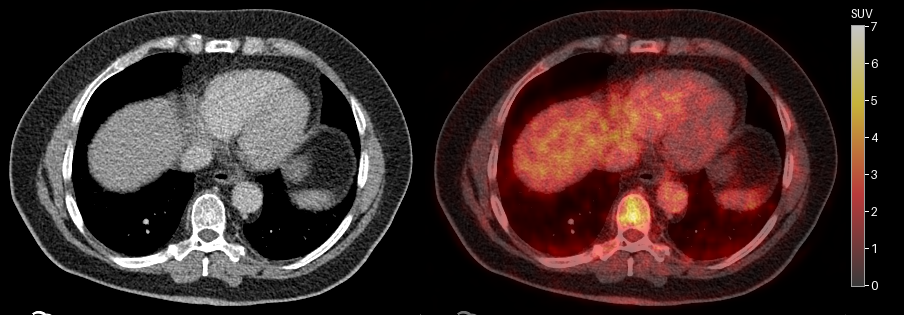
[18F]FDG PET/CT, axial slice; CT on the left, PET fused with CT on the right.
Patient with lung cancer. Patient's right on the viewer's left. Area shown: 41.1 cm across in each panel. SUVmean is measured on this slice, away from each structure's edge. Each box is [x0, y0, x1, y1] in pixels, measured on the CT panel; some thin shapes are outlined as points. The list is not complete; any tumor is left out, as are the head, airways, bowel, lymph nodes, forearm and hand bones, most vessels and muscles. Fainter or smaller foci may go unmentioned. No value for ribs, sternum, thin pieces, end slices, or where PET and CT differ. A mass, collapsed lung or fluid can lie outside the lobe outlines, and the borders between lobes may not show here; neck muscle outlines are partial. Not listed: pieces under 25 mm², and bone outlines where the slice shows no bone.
Lower chest and upper abdomen.
The liver is at [91, 100, 181, 188], SUVmean 3.1. Left lower lobe [243, 172, 355, 259] and [340, 126, 359, 156]: SUVmean 1.1. The right lower lobe is at [73, 114, 193, 256], SUVmean 1.0. Right middle lobe [83, 53, 185, 117]: SUVmean 0.4. The left upper lobe is at [322, 77, 355, 126], SUVmean 0.2. Spleen at [296, 190, 329, 205]. Stomach: [286, 160, 307, 179]. Myocardium, outline 290,83 304,90 309,98 309,122 298,145 282,162 269,168 257,166 248,155 264,154 285,139 302,111 302,100 296,94 280,100 269,117 244,141 242,148 234,136 234,129 268,95, SUVmean 2.0. Right atrium [188, 106, 225, 148]: SUVmean 3.0. The left ventricle is at [243, 95, 301, 154], SUVmean 1.4. Right ventricle, [200, 69, 290, 131], SUVmean 2.2. Aorta, [231, 181, 262, 213], SUVmean 2.8. Inferior vena cava: [182, 146, 212, 169]. The left deep back muscles are at [210, 254, 253, 279], SUVmean 1.3. The right deep back muscles are at [166, 252, 201, 277], SUVmean 1.3. Sternum: [206, 41, 234, 51]. Vertebrae (parts of two levels), [174, 194, 239, 260] and [203, 258, 207, 274], SUVmean 3.8. Right ribs: outline 117,61 116,66 121,69 111,74 93,90 78,120 73,122 77,106 86,90 and [63, 146, 72, 179] and [66, 197, 82, 233] and outline 172,244 177,244 174,251 162,262 125,266 114,260 150,257 164,252. Left ribs at [351, 100, 364, 133] and [357, 155, 367, 188] and outline 348,217 350,220 346,229 327,250 304,265 283,268 298,263 326,243 and [238, 247, 244, 255].